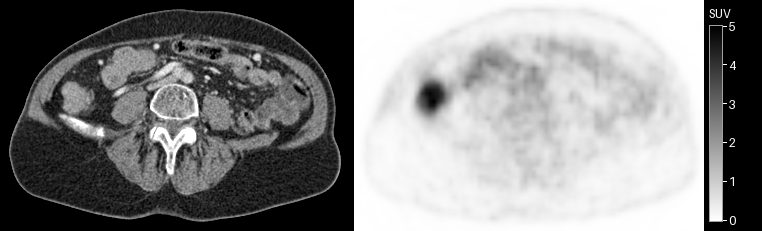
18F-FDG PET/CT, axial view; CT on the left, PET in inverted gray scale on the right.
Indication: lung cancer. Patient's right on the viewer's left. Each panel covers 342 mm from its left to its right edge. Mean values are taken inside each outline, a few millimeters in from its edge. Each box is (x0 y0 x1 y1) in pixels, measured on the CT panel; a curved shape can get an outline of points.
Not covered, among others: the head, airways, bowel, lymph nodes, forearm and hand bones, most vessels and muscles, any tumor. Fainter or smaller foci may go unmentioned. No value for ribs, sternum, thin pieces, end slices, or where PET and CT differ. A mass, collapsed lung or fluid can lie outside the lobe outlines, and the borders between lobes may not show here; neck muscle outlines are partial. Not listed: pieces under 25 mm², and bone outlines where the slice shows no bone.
Level of the iliac crests.
Left common iliac artery: (182 71 194 82). Right common iliac artery at (165 63 183 76). Left deep back muscles, (178 145 231 192), SUVmean 0.7. Right deep back muscles, (108 137 163 187), SUVmean 0.6. The left psoas is at (204 96 229 129), SUVmean 0.7. The right psoas is at (113 90 144 122), SUVmean 0.8. Right ilium at outline 59,114 75,117 93,128 97,126 103,130 104,136 96,138 73,129. Vertebrae (parts of two levels), (150 83 197 119) and (148 126 155 138) and outline 158,128 163,128 170,140 174,140 182,130 191,131 194,137 192,142 178,146 171,173 165,167 167,153 164,146 153,139, SUVmean 1.3.
There is also increased uptake at (69 87 87 107) (peak above SUV 5, the top of the scale), outside the named organs.